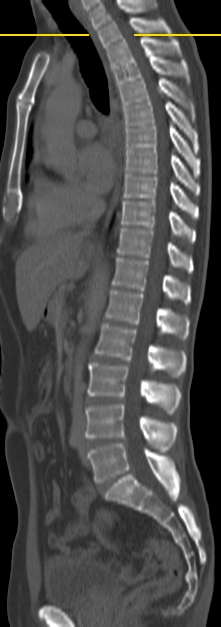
The yellow line on this side view shows where the following axial slice lies.
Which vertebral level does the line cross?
The slice is at T2.
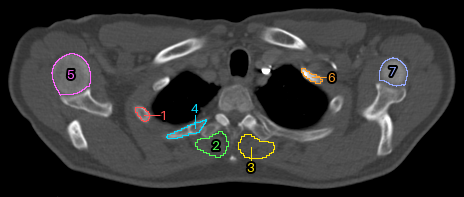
Axial CT, bone window.
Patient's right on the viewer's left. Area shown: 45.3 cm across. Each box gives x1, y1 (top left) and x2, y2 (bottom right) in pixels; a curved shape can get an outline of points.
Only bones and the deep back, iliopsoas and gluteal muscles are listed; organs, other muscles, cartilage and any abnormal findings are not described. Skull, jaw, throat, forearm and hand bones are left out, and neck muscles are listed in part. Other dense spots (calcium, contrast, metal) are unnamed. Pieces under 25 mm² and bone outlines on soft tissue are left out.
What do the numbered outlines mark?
1: right 2nd rib
2: right deep back muscles
3: left deep back muscles
4: right 3rd rib
5: right humerus
6: left 1st rib
7: left humerus
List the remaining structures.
T2 vertebra: x1=218 y1=85 x2=253 y2=110 and x1=232 y1=133 x2=237 y2=141
Part of T3: outline 247,114 253,116 257,124 262,125 263,130 269,136 268,138 261,140 246,124 242,126 238,124 and x1=201 y1=124 x2=219 y2=137 and x1=217 y1=114 x2=228 y2=124
Left 2nd rib: x1=329 y1=96 x2=342 y2=112
Left 3rd rib: outline 254,111 286,130 331,130 314,140 295,140 285,135 272,134
Right 1st rib: x1=153 y1=77 x2=168 y2=90
Left clavicle: x1=261 y1=27 x2=307 y2=51
Right clavicle: x1=153 y1=38 x2=204 y2=65
Left scapula: x1=359 y1=81 x2=406 y2=155
Right scapula: x1=60 y1=87 x2=112 y2=148